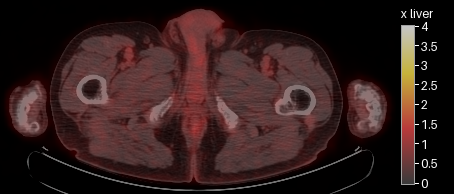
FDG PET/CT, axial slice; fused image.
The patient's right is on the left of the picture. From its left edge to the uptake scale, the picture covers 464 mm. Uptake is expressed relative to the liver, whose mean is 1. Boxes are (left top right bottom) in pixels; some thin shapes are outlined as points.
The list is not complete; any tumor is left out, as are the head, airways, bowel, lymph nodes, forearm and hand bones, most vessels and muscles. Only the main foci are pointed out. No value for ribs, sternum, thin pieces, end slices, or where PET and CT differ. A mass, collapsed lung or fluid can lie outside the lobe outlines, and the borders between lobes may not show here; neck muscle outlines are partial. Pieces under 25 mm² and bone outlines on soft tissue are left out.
Pelvic level.
[{"structure": "left gluteus maximus", "location": "(217 123 304 171)", "uptake": "mean uptake 0.4 times the liver's"}, {"structure": "right gluteus maximus", "location": "(83 113 170 165)", "uptake": "mean uptake 0.4 times the liver's"}, {"structure": "left ischium", "location": "(216 96 237 129)"}, {"structure": "right ischium", "location": "(149 97 172 123)"}, {"structure": "left femur", "location": "(275 85 315 115)", "uptake": "mean uptake 0.2 times the liver's"}, {"structure": "right femur", "location": "(76 74 109 105)", "uptake": "mean uptake 0.2 times the liver's"}]